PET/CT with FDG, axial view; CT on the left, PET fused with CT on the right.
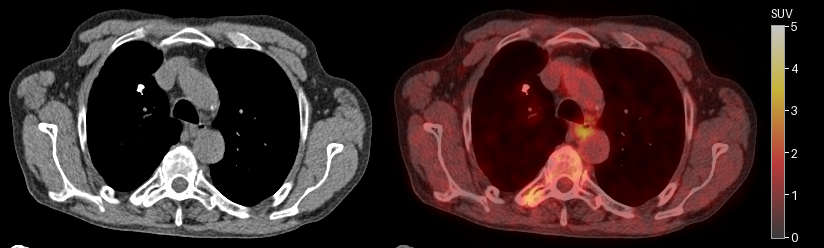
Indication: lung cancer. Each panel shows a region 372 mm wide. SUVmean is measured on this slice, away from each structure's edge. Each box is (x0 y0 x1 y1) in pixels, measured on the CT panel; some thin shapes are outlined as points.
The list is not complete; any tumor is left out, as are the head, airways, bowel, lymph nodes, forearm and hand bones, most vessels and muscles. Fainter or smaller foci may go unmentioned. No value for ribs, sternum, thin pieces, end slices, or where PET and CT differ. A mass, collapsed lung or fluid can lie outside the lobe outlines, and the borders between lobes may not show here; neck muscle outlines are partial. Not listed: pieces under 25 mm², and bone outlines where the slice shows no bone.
The slice passes through the chest.
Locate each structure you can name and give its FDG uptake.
On this slice:
- Left upper lobe: (208 50 299 204); SUVmean about 0.5
- Right upper lobe: (87 42 180 190); SUVmean about 0.6
- Aorta: (180 70 217 107) and (194 130 223 162); SUVmean about 1.4
- Left deep back muscles: (184 202 217 222); SUVmean about 0.8
- Right deep back muscles: (144 200 173 221); SUVmean about 1.1
- Left scapula: outline 331,143 340,144 342,149 331,158 324,180 300,200 295,213 271,218 273,212 292,206 308,188 322,179 327,167 327,147
- Right scapula: outline 40,123 56,126 55,153 63,173 79,191 99,194 102,210 83,196 72,195 63,200 50,196 50,192 59,192 63,188 63,179 53,157 52,139 39,128; SUVmean about 1.0
- Sternum: (162 28 213 46)
- Vertebrae (parts of two levels): outline 180,146 185,146 194,157 193,186 211,197 211,209 191,196 182,199 163,196 150,206 143,204 152,191 164,184 164,157 and (175 205 180 224); SUVmean about 1.9
- Right ribs: (111 33 134 50) and (78 110 85 150) and outline 158,170 162,176 161,184 152,188 140,203 131,202 130,197 135,191 150,180 and (101 187 119 202)
- Left ribs: (240 36 260 50) and (300 93 307 141) and outline 200,174 223,197 245,208 247,216 234,215 215,204 210,191 196,183 and (272 183 290 206)